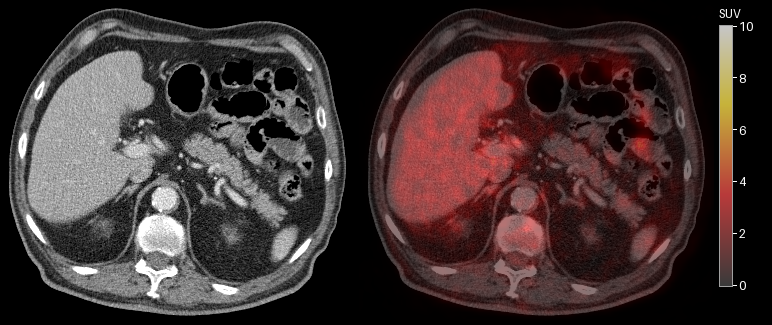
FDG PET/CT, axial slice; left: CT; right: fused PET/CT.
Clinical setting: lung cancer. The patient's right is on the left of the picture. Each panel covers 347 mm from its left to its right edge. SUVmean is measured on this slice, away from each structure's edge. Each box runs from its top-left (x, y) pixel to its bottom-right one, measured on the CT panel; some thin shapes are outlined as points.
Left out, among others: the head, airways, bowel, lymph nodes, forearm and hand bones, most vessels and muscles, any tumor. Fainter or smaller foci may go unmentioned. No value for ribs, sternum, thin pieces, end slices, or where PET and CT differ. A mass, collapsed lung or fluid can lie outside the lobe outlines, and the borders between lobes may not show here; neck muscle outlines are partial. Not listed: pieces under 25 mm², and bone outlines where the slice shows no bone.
Abdominal level.
On this slice:
- Left adrenal gland: (197, 184) to (224, 206)
- Right adrenal gland: (116, 184) to (138, 202)
- Liver: (28, 50) to (155, 223) and (146, 144) to (162, 153); SUVmean 2.4
- Pancreas: outline (197, 134) (224, 144) (227, 153) (241, 164) (245, 179) (256, 184) (256, 191) (264, 192) (269, 200) (284, 207) (282, 219) (271, 225) (260, 216) (252, 205) (252, 197) (241, 186) (234, 185) (227, 174) (217, 173) (218, 166) (192, 156) (185, 143); SUVmean 1.1
- Spleen: (271, 224) to (298, 262); SUVmean 1.4
- Stomach: (166, 61) to (208, 116); SUVmean 0.3
- Aorta: (152, 187) to (178, 210); SUVmean 1.2
- Inferior vena cava: (129, 164) to (151, 182); SUVmean 2.1
- Portal and splenic vein: (122, 141) to (148, 157) and (226, 189) to (248, 206); SUVmean 2.0
- Left deep back muscles: (160, 275) to (215, 302); SUVmean 0.6
- Right deep back muscles: (92, 268) to (147, 293); SUVmean 0.7
- Vertebrae (parts of two levels): (139, 215) to (181, 236) and (136, 260) to (144, 267) and outline (139, 268) (150, 268) (157, 272) (165, 269) (176, 273) (162, 277) (158, 281) (153, 291) (156, 295) (154, 296) (149, 294) (152, 288) (151, 277) (148, 274) (140, 273) (137, 270)
- Right ribs: (34, 83) to (44, 99) and (19, 134) to (25, 157) and (28, 215) to (45, 243) and (74, 268) to (96, 273)
- Left ribs: (317, 107) to (325, 128) and (325, 161) to (332, 180) and (289, 240) to (308, 262) and (212, 284) to (236, 293)